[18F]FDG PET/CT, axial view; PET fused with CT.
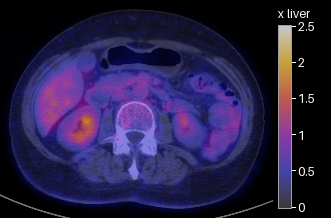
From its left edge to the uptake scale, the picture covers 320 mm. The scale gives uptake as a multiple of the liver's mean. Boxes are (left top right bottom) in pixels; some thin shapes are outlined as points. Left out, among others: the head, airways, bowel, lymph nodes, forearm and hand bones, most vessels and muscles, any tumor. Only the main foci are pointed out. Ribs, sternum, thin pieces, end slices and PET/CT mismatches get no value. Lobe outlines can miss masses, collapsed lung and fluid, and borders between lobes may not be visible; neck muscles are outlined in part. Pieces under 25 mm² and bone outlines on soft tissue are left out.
Abdominal level.
[{"structure": "gallbladder", "location": "(76 52 94 71)", "uptake": "mean uptake 0.5 times the liver's"}, {"structure": "left kidney", "location": "(172 113 205 148)", "uptake": "mean uptake 0.7 times the liver's"}, {"structure": "right kidney", "location": "(57 107 100 150)", "uptake": "mean uptake 1.0 times the liver's"}, {"structure": "liver", "location": "(34 58 83 136)", "uptake": "here 1.0 times the whole liver's mean"}, {"structure": "pancreas", "location": "(101 75 132 88)", "uptake": "mean uptake 0.7 times the liver's"}, {"structure": "stomach", "location": "(107 46 182 76)", "uptake": "mean uptake 0.2 times the liver's"}, {"structure": "aorta", "location": "(133 84 148 99)", "uptake": "mean uptake 0.8 times the liver's"}, {"structure": "inferior vena cava", "location": "(112 90 129 100)"}, {"structure": "left deep back muscles", "location": "(141 151 184 183)", "uptake": "mean uptake 0.3 times the liver's"}, {"structure": "right deep back muscles", "location": "(80 150 126 182)", "uptake": "mean uptake 0.3 times the liver's"}, {"structure": "left psoas", "location": "(158 113 171 141)"}, {"structure": "right psoas", "location": "(100 111 112 136)", "uptake": "mean uptake 0.4 times the liver's"}, {"structure": "vertebrae (parts of two levels)", "location": "(102 101 157 154) and (120 145 128 153) and (141 145 150 153) and (129 162 137 178)", "uptake": "mean uptake 0.8 times the liver's"}]